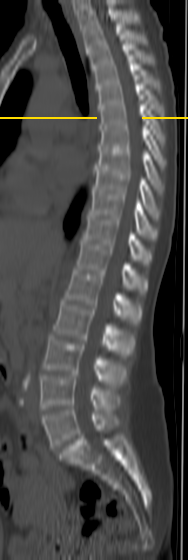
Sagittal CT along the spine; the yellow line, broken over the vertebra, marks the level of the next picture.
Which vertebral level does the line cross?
The line crosses the T6 vertebral body.
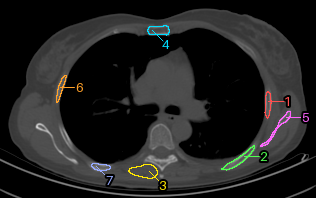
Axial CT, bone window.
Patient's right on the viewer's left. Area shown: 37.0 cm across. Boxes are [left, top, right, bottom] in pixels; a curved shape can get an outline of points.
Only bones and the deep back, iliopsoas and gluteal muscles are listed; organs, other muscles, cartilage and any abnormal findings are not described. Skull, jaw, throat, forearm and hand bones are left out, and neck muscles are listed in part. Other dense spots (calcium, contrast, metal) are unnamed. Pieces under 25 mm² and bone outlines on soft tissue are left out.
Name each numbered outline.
1: left rib 5
2: left rib 6
3: right paraspinal muscles
4: sternum
5: left scapula
6: right rib 4
7: right rib 6
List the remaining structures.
T6: [149, 124, 173, 149] and [143, 156, 176, 169]
Left rib 4: [238, 42, 255, 59]
Right rib 3: [100, 31, 115, 38]
Right rib 5: [60, 127, 74, 151]
Right scapula: [35, 123, 77, 163]
Left paraspinal muscles: [166, 164, 194, 178]